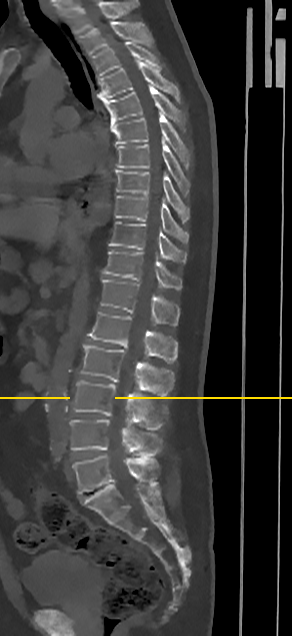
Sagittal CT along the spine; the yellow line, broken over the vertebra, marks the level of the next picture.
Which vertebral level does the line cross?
The slice is at L3.
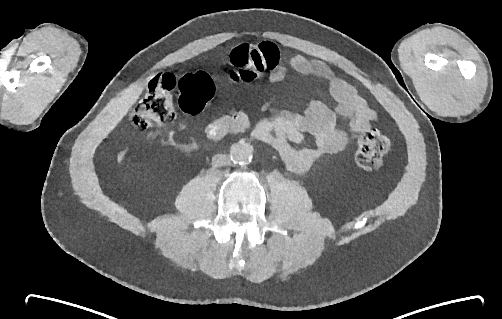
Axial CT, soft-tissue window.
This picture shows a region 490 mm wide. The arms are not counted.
Body composition at L3:
Visceral fat: 252 cm²
Subcutaneous fat: 255 cm², mean density -99 HU
Skeletal muscle: 190 cm², mean density 45 HU